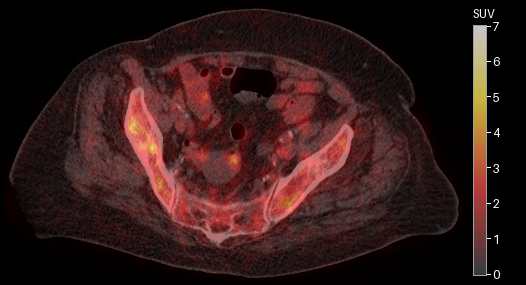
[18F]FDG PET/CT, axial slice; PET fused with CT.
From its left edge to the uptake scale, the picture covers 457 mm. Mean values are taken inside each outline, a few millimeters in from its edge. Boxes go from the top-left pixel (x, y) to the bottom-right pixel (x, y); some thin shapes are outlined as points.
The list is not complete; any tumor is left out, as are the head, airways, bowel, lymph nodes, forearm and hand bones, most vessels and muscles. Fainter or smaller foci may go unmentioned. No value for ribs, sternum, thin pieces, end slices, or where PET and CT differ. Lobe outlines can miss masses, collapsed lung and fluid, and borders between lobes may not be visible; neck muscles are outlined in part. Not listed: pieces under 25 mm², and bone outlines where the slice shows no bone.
Pelvic level.
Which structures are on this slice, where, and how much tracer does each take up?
Outlined structures:
Left external iliac artery: (279, 126) to (299, 143)
Right external iliac artery: (173, 92) to (184, 111)
Left external iliac vein: (280, 140) to (296, 159)
Right external iliac vein: (174, 111) to (186, 131)
Left gluteus maximus: outline (370, 208) (380, 209) (380, 216) (358, 227) (300, 240) (286, 247) (268, 248) (265, 245) (271, 235) (297, 224); mean SUV 0.6
Right gluteus maximus: outline (70, 149) (78, 152) (82, 162) (102, 180) (132, 191) (161, 209) (169, 218) (170, 233) (153, 230) (79, 187) (68, 176) (65, 166); mean SUV 0.6
Left gluteus medius: outline (381, 124) (389, 127) (393, 140) (401, 147) (400, 168) (387, 193) (356, 207) (331, 208) (323, 213) (308, 211) (308, 204) (317, 195) (355, 180) (370, 170) (374, 162) (377, 127); mean SUV 0.6
Right gluteus medius: (79, 83) to (138, 182); mean SUV 0.8
Left gluteus minimus: outline (365, 124) (370, 124) (373, 129) (366, 160) (352, 176) (330, 187) (325, 180) (347, 165) (353, 156) (357, 132); mean SUV 0.9
Right gluteus minimus: (103, 80) to (132, 154); mean SUV 0.6
Left iliopsoas muscle: (296, 106) to (355, 154); mean SUV 1.0
Right iliopsoas muscle: outline (133, 67) (139, 69) (172, 103) (173, 117) (164, 128) (154, 120) (145, 95) (131, 74); mean SUV 1.1
Left iliac bone: outline (344, 124) (352, 129) (352, 137) (343, 165) (320, 180) (290, 213) (276, 222) (270, 220) (268, 208) (277, 183) (290, 175) (300, 161) (329, 143); mean SUV 2.3
Right iliac bone: (125, 87) to (175, 207); mean SUV 2.8
Sacrum: (171, 183) to (275, 245); mean SUV 1.9